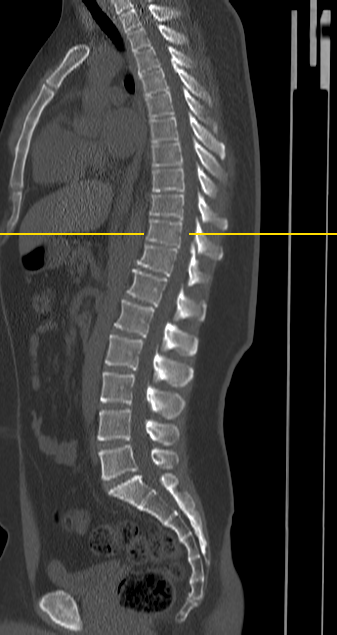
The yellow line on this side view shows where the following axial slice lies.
The slice is at T10.
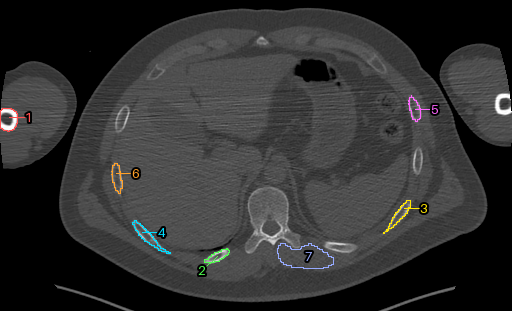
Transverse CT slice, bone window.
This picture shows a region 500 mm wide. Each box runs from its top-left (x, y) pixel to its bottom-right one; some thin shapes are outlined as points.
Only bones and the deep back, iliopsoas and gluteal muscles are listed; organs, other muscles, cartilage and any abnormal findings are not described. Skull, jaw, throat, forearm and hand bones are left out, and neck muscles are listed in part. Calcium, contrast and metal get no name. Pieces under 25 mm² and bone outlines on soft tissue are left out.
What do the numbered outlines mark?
1: right humerus
2: right 10th rib
3: left 9th rib
4: right 9th rib
5: left 7th rib
6: right 8th rib
7: left deep back muscles
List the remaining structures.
T10 vertebra: (244, 186) to (299, 253)
Left 6th rib: (377, 64) to (385, 71)
Left 8th rib: (412, 148) to (422, 174)
Left 10th rib: (323, 242) to (356, 251)
Right 6th rib: (147, 65) to (163, 78)
Right 7th rib: (115, 106) to (128, 131)
Sternum: (259, 38) to (265, 44)
Left humerus: (494, 92) to (511, 115)
Right deep back muscles: (217, 245) to (270, 276)